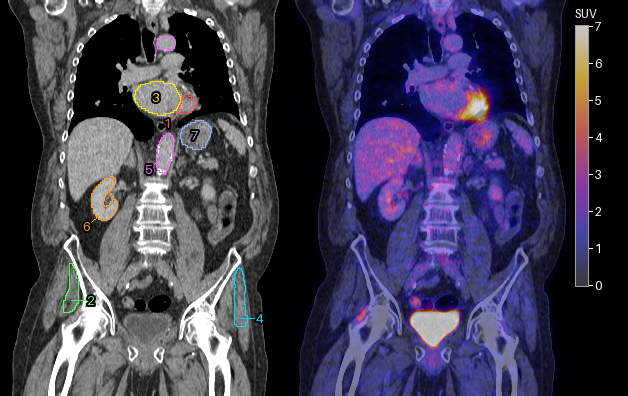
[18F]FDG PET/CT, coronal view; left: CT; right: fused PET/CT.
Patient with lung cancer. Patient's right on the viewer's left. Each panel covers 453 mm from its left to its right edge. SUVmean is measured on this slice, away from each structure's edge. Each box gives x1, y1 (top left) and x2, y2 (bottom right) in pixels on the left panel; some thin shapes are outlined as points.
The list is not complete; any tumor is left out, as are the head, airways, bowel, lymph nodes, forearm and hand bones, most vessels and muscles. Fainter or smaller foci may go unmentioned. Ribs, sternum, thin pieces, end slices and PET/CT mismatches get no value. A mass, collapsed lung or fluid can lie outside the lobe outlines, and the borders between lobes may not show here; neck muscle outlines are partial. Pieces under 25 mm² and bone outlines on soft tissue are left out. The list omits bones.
The plane lies in the middle of the trunk.
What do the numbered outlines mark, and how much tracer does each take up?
1: myocardium, SUVmean 6.9
2: right gluteus minimus, SUVmean 0.7
3: left atrium, SUVmean 2.0
4: left gluteus medius, SUVmean 1.0
5: aorta, SUVmean 2.1
6: right kidney, SUVmean 2.5
7: stomach, SUVmean 2.6
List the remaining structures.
Left adrenal gland: x1=176 y1=156 x2=186 y2=168
Right adrenal gland: x1=124 y1=148 x2=135 y2=168
Urinary bladder: x1=123 y1=313 x2=170 y2=341; peak above SUV 7, the top of the scale
Left kidney: x1=201 y1=180 x2=214 y2=198
Liver: x1=66 y1=118 x2=132 y2=200; SUVmean 2.5
Left lower lobe: x1=178 y1=71 x2=238 y2=127; SUVmean 0.7
Right lower lobe: x1=68 y1=90 x2=151 y2=140; SUVmean 0.7
Right middle lobe: x1=75 y1=81 x2=120 y2=93
Left upper lobe: x1=168 y1=13 x2=226 y2=87; SUVmean 0.6
Right upper lobe: x1=76 y1=15 x2=139 y2=83; SUVmean 0.5
Pancreas: x1=201 y1=158 x2=217 y2=168; SUVmean 2.3
Spleen: x1=218 y1=120 x2=245 y2=153; SUVmean 2.0
Left iliac vein: outline 157,259 163,259 167,263 180,283 182,291 180,299 174,294 173,282 170,278 163,277 157,271; SUVmean 1.4
Right iliac vein: x1=117 y1=263 x2=139 y2=290; SUVmean 1.7
Portal and splenic vein: x1=197 y1=156 x2=203 y2=162
Pulmonary artery: x1=121 y1=66 x2=158 y2=85 and x1=161 y1=54 x2=179 y2=68; SUVmean 1.7
Right gluteus medius: x1=43 y1=253 x2=67 y2=316; SUVmean 0.7
Left gluteus minimus: x1=217 y1=280 x2=233 y2=327; SUVmean 1.0
Left iliopsoas: x1=173 y1=193 x2=226 y2=299; SUVmean 1.0
Right iliopsoas: x1=81 y1=195 x2=133 y2=294; SUVmean 1.0
Increased uptake in or close to the right kidney lies at x1=100 y1=199 x2=102 y2=202; peak SUV 4.7 in this picture.
There is increased uptake outside the named organs at x1=73 y1=310 x2=76 y2=316 (peak SUV 4.3 in this picture).